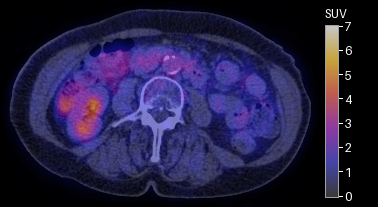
FDG PET/CT, axial slice; PET fused with CT.
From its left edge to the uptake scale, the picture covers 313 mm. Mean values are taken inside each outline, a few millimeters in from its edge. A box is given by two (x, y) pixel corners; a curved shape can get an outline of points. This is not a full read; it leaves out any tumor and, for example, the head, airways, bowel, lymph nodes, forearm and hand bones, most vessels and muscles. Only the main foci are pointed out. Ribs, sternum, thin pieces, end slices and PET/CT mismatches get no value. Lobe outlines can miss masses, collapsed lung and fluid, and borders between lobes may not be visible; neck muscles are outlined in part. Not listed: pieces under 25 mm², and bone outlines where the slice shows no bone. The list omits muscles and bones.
The slice passes through the abdomen.
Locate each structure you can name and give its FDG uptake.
| Structure | Location | Uptake |
|---|---|---|
| right kidney | (68, 87)-(108, 138) | mean SUV 2.9 |
| aorta | (162, 56)-(181, 72) | mean SUV 2.2 |
| IVC | (132, 59)-(157, 74) | - |
On PET there is increased uptake at (80, 126)-(85, 131) and (89, 100)-(98, 116), in or next to the right kidney (highest among them: SUV up to 5.1 here).